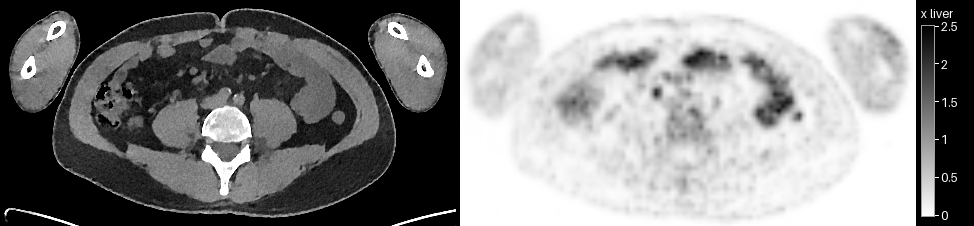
[18F]FDG PET/CT, transverse slice; CT on the left, PET in inverted gray scale on the right.
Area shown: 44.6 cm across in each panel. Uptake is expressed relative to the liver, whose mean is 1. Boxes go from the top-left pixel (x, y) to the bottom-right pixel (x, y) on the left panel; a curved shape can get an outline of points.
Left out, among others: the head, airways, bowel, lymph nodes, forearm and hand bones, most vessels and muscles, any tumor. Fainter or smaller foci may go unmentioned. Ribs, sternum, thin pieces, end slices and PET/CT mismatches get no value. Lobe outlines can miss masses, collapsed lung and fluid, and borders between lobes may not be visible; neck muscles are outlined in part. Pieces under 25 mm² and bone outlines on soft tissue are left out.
The slice passes through the abdomen.
Anatomy and uptake:
Left common iliac artery: (233, 93) to (244, 104)
Right common iliac artery: (219, 87) to (230, 98)
Left deep back muscles: (233, 155) to (298, 200); mean uptake 0.3 times the liver's
Right deep back muscles: (153, 158) to (218, 198); mean uptake 0.3 times the liver's
Left psoas: (251, 101) to (293, 143); mean uptake 0.3 times the liver's
Right psoas: (154, 101) to (198, 144); mean uptake 0.3 times the liver's
Vertebra: (201, 107) to (250, 142) and outline (206, 147) (223, 164) (231, 163) (244, 149) (250, 153) (250, 160) (234, 170) (225, 194) (220, 192) (220, 178) (214, 167) (200, 159); mean uptake 0.9 times the liver's
Further areas of uptake in the abdomen or pelvis: (226, 52) to (245, 63) and (170, 59) to (180, 65); highest among them: peak uptake 2.4 times the liver's mean.